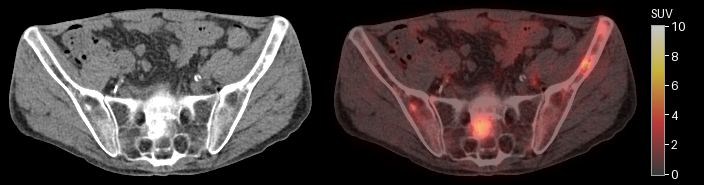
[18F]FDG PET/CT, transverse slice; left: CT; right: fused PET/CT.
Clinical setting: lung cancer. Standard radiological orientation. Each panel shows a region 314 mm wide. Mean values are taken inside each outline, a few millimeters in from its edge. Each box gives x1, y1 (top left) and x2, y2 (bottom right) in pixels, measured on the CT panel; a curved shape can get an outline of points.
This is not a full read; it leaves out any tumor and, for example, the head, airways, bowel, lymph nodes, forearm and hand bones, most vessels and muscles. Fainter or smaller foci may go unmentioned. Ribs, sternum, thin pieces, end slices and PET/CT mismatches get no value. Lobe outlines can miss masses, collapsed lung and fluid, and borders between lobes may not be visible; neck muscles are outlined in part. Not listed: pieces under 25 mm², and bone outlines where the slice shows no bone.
Pelvic level.
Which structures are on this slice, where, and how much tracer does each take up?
Structures:
Left iliac artery: x1=200 y1=49 x2=207 y2=56
Left iliac vein: x1=199 y1=66 x2=210 y2=79
Right iliac vein: x1=113 y1=64 x2=118 y2=76
Right deep back muscles: x1=134 y1=160 x2=150 y2=167
Left gluteus maximus: outline 285,109 289,111 289,119 278,130 233,156 222,157 237,135; SUVmean 0.5
Right gluteus maximus: outline 28,114 50,118 84,135 118,160 119,165 97,159 64,140 37,130 28,120; SUVmean 0.6
Left gluteus medius: outline 293,49 299,58 298,88 293,96 246,127 239,127 243,115 276,79; SUVmean 0.7
Right gluteus medius: outline 19,60 32,69 46,91 78,115 84,127 76,128 50,114 37,113 20,102 16,83 16,63; SUVmean 0.6
Left gluteus minimus: outline 285,37 290,40 290,51 283,68 266,90 254,97 256,84 270,67; SUVmean 1.1
Right gluteus minimus: outline 28,48 69,97 69,102 60,99 34,73 26,60; SUVmean 0.7
Left iliopsoas: x1=207 y1=28 x2=270 y2=82; SUVmean 0.9
Right iliopsoas: x1=50 y1=44 x2=113 y2=88; SUVmean 0.7
Left ilium: outline 278,16 288,20 289,24 279,49 251,90 230,138 219,152 211,153 207,142 220,102 218,93 227,85 242,80 252,69 269,41; SUVmean 1.6 away from the focus
Right ilium: outline 29,27 38,28 59,66 74,82 104,97 102,101 113,123 116,148 113,155 108,155 98,145 69,94 55,81 26,41 23,34; SUVmean 1.4
Sacrum: x1=105 y1=93 x2=219 y2=165; SUVmean 0.9 outside the focus
There is a focus of increased uptake in the left ilium (peak SUV 5.3 in this picture), at x1=257 y1=59 x2=265 y2=69. A focus of increased uptake lies in the sacrum, at x1=148 y1=118 x2=164 y2=134; peak SUV 5.3 in this picture.